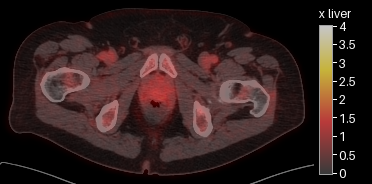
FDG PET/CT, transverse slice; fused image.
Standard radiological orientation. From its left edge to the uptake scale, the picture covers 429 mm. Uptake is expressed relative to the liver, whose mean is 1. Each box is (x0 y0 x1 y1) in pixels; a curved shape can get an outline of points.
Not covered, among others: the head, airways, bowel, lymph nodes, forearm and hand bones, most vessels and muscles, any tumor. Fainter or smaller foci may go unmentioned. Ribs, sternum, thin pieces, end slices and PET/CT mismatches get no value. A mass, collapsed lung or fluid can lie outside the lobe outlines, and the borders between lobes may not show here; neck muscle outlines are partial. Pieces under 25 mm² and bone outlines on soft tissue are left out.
Pelvis.
Left femoral artery: (211 55 217 62). Right femoral artery at (100 52 105 56). Left femoral vein (199 53 210 65): mean uptake 0.8 times the liver's. Right femoral vein: (109 53 114 59). Left gluteus maximus outline 265,117 270,118 270,123 266,128 217,150 169,161 163,156 163,148 168,140 203,141 230,123: mean uptake 0.2 times the liver's. Right gluteus maximus outline 40,101 52,103 79,114 94,130 102,134 133,137 138,144 137,151 133,155 124,155 94,144 44,120 37,111: mean uptake 0.3 times the liver's. Left iliopsoas, (217 60 244 75), mean uptake 0.3 times the liver's. Right iliopsoas (75 53 97 68): mean uptake 0.3 times the liver's. Left ischium (193 101 212 136): mean uptake 0.6 times the liver's. Left pubic bone (159 53 176 77): mean uptake 0.8 times the liver's. The right ischium is at (95 100 117 132), mean uptake 0.7 times the liver's. The right pubic body is at (139 54 157 77), mean uptake 0.8 times the liver's. Left femur, (218 79 269 116), mean uptake 0.3 times the liver's. The right femur is at (41 67 89 101), mean uptake 0.4 times the liver's.